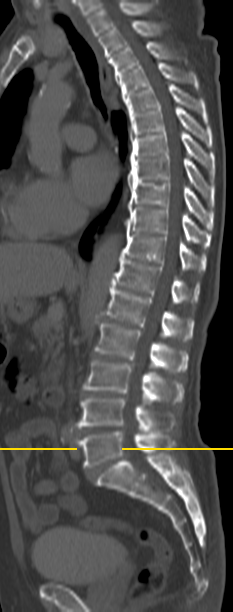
Sagittal CT along the spine; the yellow line, broken over the vertebra, marks the level of the next picture.
The line runs through the body of L5.
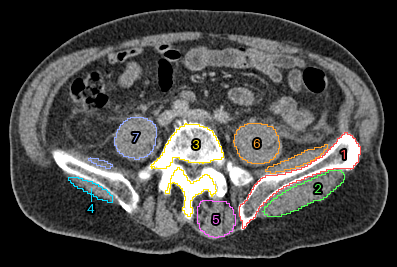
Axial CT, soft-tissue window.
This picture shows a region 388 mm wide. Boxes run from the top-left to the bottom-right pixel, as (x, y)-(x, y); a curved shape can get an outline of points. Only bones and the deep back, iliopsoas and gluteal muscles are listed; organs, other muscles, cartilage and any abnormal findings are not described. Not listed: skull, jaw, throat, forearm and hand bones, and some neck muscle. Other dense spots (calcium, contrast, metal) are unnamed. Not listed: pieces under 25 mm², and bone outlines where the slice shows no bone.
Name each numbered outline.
1: left ilium
2: left gluteus medius
3: L5 vertebra
4: right gluteus medius
5: left deep back muscles
6: left psoas and iliacus
7: right psoas and iliacus
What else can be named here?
Right ilium: outline (57, 149) (97, 169) (126, 178) (138, 195) (135, 208) (130, 213) (104, 186) (63, 169) (53, 157) (53, 150)
Sacrum: (230, 167)-(252, 185) and (139, 170)-(149, 179) and (216, 174)-(224, 180)
Right deep back muscles: (142, 189)-(181, 233)